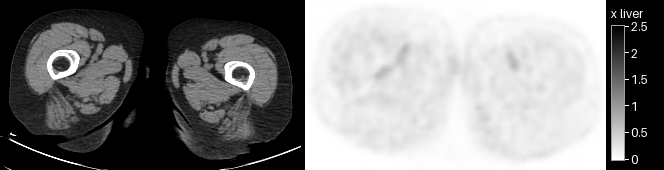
[18F]FDG PET/CT, transverse slice; CT on the left, PET in inverted gray scale on the right.
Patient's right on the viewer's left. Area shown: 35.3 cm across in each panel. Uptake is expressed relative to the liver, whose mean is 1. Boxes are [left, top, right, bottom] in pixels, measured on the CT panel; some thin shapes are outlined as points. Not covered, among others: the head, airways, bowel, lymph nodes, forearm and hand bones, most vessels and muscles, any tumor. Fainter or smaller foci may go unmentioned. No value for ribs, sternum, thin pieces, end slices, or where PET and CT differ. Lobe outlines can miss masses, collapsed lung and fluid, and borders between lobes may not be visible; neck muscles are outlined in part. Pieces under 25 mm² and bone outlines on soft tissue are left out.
Level of the upper thighs, below the pelvic bones.
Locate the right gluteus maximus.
At [50, 101, 72, 124].
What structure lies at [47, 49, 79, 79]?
Right femur, mean uptake 0.2 times the liver's.
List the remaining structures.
Left gluteus maximus: [224, 105, 247, 136]; mean uptake 0.2 times the liver's
Left femur: [225, 61, 254, 89]; mean uptake 0.2 times the liver's